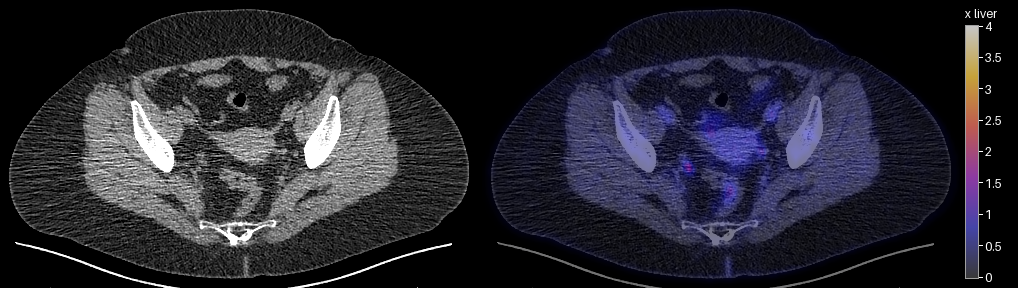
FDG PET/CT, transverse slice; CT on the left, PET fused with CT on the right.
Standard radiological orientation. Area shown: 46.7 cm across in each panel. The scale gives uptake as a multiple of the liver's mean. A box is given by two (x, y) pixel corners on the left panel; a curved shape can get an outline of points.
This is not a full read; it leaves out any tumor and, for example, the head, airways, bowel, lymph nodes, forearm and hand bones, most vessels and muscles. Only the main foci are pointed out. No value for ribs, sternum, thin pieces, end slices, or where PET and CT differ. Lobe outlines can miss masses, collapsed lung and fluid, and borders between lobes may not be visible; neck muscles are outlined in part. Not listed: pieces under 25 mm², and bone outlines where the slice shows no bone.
The slice passes through the pelvis.
| Structure | Location | Uptake |
|---|---|---|
| left external iliac artery | (293, 100)-(300, 107) | - |
| right external iliac artery | (175, 105)-(183, 113) | - |
| left external iliac vein | (282, 105)-(295, 121) | - |
| right external iliac vein | (181, 109)-(194, 124) | - |
| left gluteus maximus | outline (389, 151) (394, 157) (394, 167) (385, 184) (326, 214) (298, 233) (281, 236) (276, 231) (307, 200) (330, 186) (346, 182) | mean uptake 0.3 times the liver's |
| right gluteus maximus | outline (89, 160) (135, 188) (183, 209) (203, 236) (200, 239) (186, 238) (168, 225) (102, 196) (87, 177) (85, 166) | mean uptake 0.3 times the liver's |
| left gluteus medius | (329, 83)-(391, 179) | mean uptake 0.3 times the liver's |
| right gluteus medius | outline (93, 95) (106, 98) (109, 124) (115, 139) (157, 180) (157, 187) (110, 170) (90, 156) (85, 111) | mean uptake 0.3 times the liver's |
| left gluteus minimus | (335, 91)-(360, 156) | mean uptake 0.3 times the liver's |
| right gluteus minimus | outline (116, 95) (128, 109) (132, 134) (148, 157) (149, 164) (122, 144) (113, 119) (113, 98) | mean uptake 0.3 times the liver's |
| left iliopsoas | (293, 75)-(340, 136) | mean uptake 0.3 times the liver's |
| right iliopsoas | (133, 85)-(181, 141) | mean uptake 0.3 times the liver's |
| left ilium | (304, 95)-(340, 168) | mean uptake 0.5 times the liver's |
| right ilium | (132, 100)-(172, 171) | mean uptake 0.5 times the liver's |
| sacrum | outline (269, 220) (275, 222) (272, 227) (264, 225) (253, 231) (246, 241) (238, 239) (235, 244) (230, 244) (226, 235) (215, 228) (201, 228) (199, 225) (199, 222) (255, 225) | mean uptake 0.2 times the liver's |